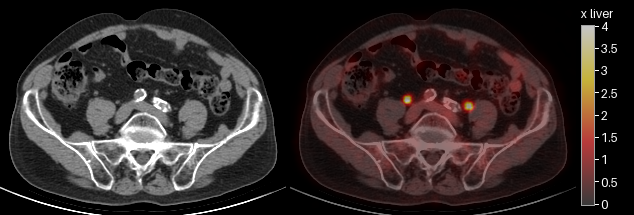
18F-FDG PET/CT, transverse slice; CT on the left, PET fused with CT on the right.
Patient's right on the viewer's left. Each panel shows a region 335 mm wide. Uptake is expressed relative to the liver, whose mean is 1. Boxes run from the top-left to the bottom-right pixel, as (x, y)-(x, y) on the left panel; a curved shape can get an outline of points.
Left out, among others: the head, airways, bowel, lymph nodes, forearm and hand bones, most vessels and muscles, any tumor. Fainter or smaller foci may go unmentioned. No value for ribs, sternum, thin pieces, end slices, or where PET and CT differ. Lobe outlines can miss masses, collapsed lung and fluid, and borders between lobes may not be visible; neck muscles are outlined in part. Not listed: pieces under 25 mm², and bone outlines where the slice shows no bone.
The slice passes through the pelvis.
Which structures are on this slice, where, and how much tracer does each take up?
[{"structure": "left common iliac artery", "location": "(152, 98)-(170, 111)"}, {"structure": "right common iliac artery", "location": "(134, 89)-(145, 101)"}, {"structure": "left iliac vein", "location": "outline (140, 102) (145, 102) (161, 111) (168, 117) (169, 123) (164, 124) (154, 115) (137, 108) (135, 105)"}, {"structure": "right common iliac vein", "location": "(115, 102)-(132, 122)"}, {"structure": "left deep back muscles", "location": "(146, 170)-(170, 193)", "uptake": "mean uptake 0.3 times the liver's"}, {"structure": "right deep back muscles", "location": "(114, 170)-(136, 193)", "uptake": "mean uptake 0.3 times the liver's"}, {"structure": "left gluteus maximus", "location": "(197, 179)-(210, 186)"}, {"structure": "right gluteus maximus", "location": "(67, 177)-(89, 187)"}, {"structure": "left gluteus medius", "location": "outline (260, 121) (264, 123) (262, 133) (240, 156) (212, 174) (204, 176) (199, 173) (201, 166) (211, 155) (251, 130)", "uptake": "mean uptake 0.3 times the liver's"}, {"structure": "right gluteus medius", "location": "outline (23, 116) (79, 158) (86, 167) (85, 174) (73, 173) (33, 141) (24, 130)", "uptake": "mean uptake 0.3 times the liver's"}, {"structure": "left psoas", "location": "(179, 101)-(205, 134)", "uptake": "mean uptake 0.4 times the liver's"}, {"structure": "left iliacus", "location": "outline (242, 110) (243, 117) (236, 128) (215, 141) (201, 141) (221, 126) (233, 127)"}, {"structure": "right psoas", "location": "(87, 99)-(113, 131)", "uptake": "mean uptake 0.3 times the liver's"}, {"structure": "right iliacus", "location": "(71, 133)-(87, 140)"}, {"structure": "right iliopsoas", "location": "(46, 115)-(57, 129)"}, {"structure": "left ilium", "location": "outline (250, 88) (256, 89) (261, 97) (256, 123) (207, 154) (198, 165) (193, 182) (186, 188) (175, 189) (173, 176) (196, 143) (217, 143) (242, 124)", "uptake": "mean uptake 0.4 times the liver's"}, {"structure": "right ilium", "location": "outline (31, 89) (36, 90) (41, 114) (55, 132) (68, 142) (90, 143) (113, 179) (109, 189) (101, 188) (94, 182) (86, 163) (75, 151) (39, 127) (27, 115) (23, 100) (26, 92)", "uptake": "mean uptake 0.4 times the liver's"}, {"structure": "sacrum", "location": "(92, 136)-(192, 176)", "uptake": "mean uptake 0.5 times the liver's"}, {"structure": "vertebra", "location": "(121, 113)-(165, 137)", "uptake": "mean uptake 0.5 times the liver's"}]
There is also increased uptake at (113, 96)-(120, 103) (peak over 4 x liver, where the scale ends), outside the named organs. Uptake is also increased at (174, 102)-(182, 109) (peak over 4 x liver, where the scale ends).